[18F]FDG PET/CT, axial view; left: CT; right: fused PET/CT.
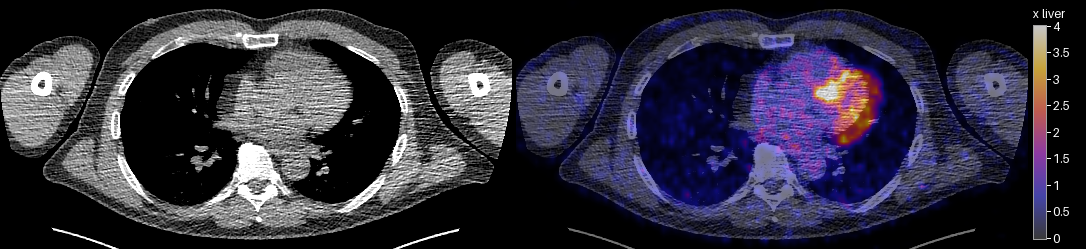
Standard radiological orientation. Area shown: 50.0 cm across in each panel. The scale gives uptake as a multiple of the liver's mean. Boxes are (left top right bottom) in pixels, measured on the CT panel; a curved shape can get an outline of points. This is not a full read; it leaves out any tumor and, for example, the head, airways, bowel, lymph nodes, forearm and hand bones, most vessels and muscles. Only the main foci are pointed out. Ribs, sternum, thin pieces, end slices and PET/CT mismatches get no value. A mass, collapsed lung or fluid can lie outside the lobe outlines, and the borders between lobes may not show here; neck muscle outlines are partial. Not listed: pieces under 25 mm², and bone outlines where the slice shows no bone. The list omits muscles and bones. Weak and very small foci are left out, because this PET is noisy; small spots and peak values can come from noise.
Chest.
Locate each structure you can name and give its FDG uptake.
[{"structure": "left lower lobe", "location": "(295 140 383 203)", "uptake": "mean uptake 0.5 times the liver's"}, {"structure": "right lower lobe", "location": "(123 126 238 205)", "uptake": "mean uptake 0.4 times the liver's"}, {"structure": "right middle lobe", "location": "(121 45 237 139)", "uptake": "mean uptake 0.3 times the liver's"}, {"structure": "left upper lobe", "location": "(308 42 400 163)", "uptake": "mean uptake 0.7 times the liver's"}, {"structure": "right upper lobe", "location": "(218 48 254 68)"}, {"structure": "myocardium", "location": "(295 72 351 129)", "uptake": "mean uptake 3.5 times the liver's"}, {"structure": "left atrium", "location": "(246 113 307 146)", "uptake": "mean uptake 1.1 times the liver's"}, {"structure": "right atrium", "location": "(234 73 253 109)", "uptake": "mean uptake 1.0 times the liver's"}, {"structure": "left ventricle", "location": "(317 89 336 112)"}, {"structure": "right ventricle", "location": "(264 50 330 88)", "uptake": "mean uptake 1.1 times the liver's"}, {"structure": "aorta", "location": "(252 83 284 113) and (282 152 311 182)", "uptake": "mean uptake 1.0 times the liver's"}]